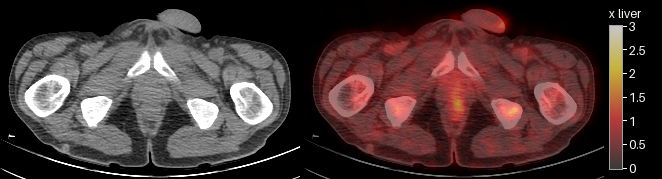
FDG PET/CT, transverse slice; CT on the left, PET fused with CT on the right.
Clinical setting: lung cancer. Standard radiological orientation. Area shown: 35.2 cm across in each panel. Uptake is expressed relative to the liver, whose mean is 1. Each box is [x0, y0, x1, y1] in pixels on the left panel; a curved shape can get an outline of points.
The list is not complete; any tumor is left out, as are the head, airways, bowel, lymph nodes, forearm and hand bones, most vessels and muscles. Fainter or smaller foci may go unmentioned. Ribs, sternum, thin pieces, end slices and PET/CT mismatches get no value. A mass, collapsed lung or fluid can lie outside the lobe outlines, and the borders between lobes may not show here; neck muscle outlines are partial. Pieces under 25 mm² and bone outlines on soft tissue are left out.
Pelvic level.
[{"structure": "left gluteus maximus", "location": "[169, 129, 249, 157]", "uptake": "mean uptake 0.5 times the liver's"}, {"structure": "right gluteus maximus", "location": "[49, 127, 130, 153]", "uptake": "mean uptake 0.5 times the liver's"}, {"structure": "left iliopsoas", "location": "[228, 64, 248, 79]", "uptake": "mean uptake 0.6 times the liver's"}, {"structure": "right iliopsoas", "location": "[53, 55, 75, 73]", "uptake": "mean uptake 0.5 times the liver's"}, {"structure": "left ischium", "location": "[187, 99, 217, 128]", "uptake": "mean uptake 1.1 times the liver's"}, {"structure": "left pubic bone", "location": "[154, 52, 176, 80]", "uptake": "mean uptake 0.7 times the liver's"}, {"structure": "right ischium", "location": "[81, 96, 110, 126]", "uptake": "mean uptake 1.0 times the liver's"}, {"structure": "right pubic bone", "location": "[127, 52, 149, 77]", "uptake": "mean uptake 1.0 times the liver's"}, {"structure": "left femur", "location": "[230, 82, 272, 124]", "uptake": "mean uptake 0.7 times the liver's"}, {"structure": "right femur", "location": "[24, 74, 69, 117]", "uptake": "mean uptake 0.7 times the liver's"}]